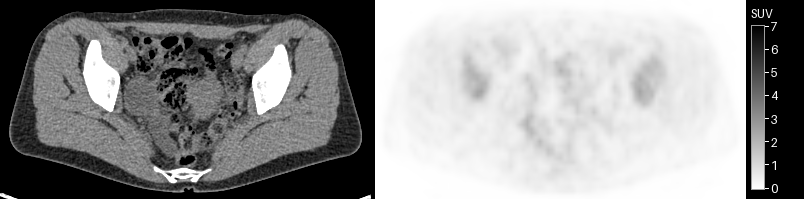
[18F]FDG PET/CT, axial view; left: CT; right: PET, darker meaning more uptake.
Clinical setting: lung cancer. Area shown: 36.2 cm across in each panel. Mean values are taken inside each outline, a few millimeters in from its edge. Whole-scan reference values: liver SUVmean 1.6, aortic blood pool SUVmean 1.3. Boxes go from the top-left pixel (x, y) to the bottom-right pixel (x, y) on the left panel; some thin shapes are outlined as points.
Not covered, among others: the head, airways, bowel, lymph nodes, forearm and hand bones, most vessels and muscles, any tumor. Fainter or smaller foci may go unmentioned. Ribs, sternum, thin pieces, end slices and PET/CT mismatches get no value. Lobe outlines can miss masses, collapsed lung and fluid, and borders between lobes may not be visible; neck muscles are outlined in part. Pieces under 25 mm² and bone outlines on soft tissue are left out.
The slice passes through the pelvis.
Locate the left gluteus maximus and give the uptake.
At (218, 104) to (334, 175); mean SUV 0.4.
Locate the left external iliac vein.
At (231, 51) to (242, 69).
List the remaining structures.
Right external iliac vein: (128, 48) to (136, 61)
Right gluteus maximus: outline (38, 100) (63, 113) (96, 120) (113, 131) (147, 159) (153, 178) (137, 175) (87, 150) (43, 138) (37, 124); mean SUV 0.4
Left external iliac artery: (238, 44) to (247, 53)
Left iliopsoas muscle: (245, 25) to (291, 67); mean SUV 0.6
Left gluteus medius: (283, 40) to (334, 116); mean SUV 0.6
Right iliac bone and acetabulum: (83, 40) to (119, 111); mean SUV 1.6
Left iliac bone and acetabulum: (253, 44) to (291, 114); mean SUV 1.7
Left gluteus minimus: (282, 44) to (305, 107); mean SUV 0.7
Right gluteus minimus: (61, 40) to (90, 101); mean SUV 0.7
Sacrum: (153, 167) to (209, 183)
Right iliopsoas muscle: (81, 24) to (125, 69); mean SUV 0.7
Right gluteus medius: (35, 40) to (74, 110); mean SUV 0.6
Right external iliac artery: (122, 39) to (128, 47)